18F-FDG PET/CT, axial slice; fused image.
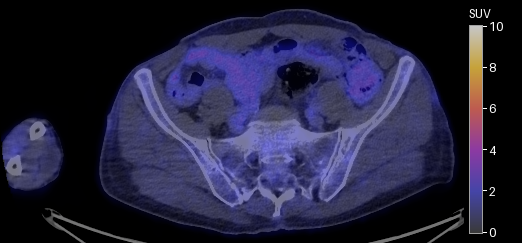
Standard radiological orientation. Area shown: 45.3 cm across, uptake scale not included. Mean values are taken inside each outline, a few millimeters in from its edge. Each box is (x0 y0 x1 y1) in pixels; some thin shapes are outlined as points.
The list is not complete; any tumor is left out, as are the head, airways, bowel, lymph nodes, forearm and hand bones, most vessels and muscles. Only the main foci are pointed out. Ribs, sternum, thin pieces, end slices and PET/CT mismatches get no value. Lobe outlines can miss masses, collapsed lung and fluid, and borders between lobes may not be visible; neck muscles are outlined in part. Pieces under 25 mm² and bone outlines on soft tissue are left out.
The slice passes through the pelvis.
Outlined structures:
- Left iliac artery: (311 102 316 110)
- Right iliac artery: (251 95 255 102)
- Left iliac vein: (305 109 322 126)
- Right iliac vein: (227 108 246 128); SUVmean 1.9
- Left deep back muscles: (285 199 310 215); SUVmean 0.9
- Right deep back muscles: (244 196 271 216); SUVmean 1.0
- Left gluteus maximus: outline 410,153 421,158 421,167 415,175 347,210 327,211 328,206 357,181; SUVmean 0.8
- Right gluteus maximus: (130 167 229 217); SUVmean 0.8
- Left gluteus medius: (354 79 429 173); SUVmean 0.8
- Right gluteus medius: (119 103 200 180); SUVmean 0.8
- Right gluteus minimus: (134 91 168 138)
- Left iliopsoas: (314 72 393 126); SUVmean 0.7
- Right iliopsoas: (159 84 232 137); SUVmean 0.6
- Left ilium: outline 404,56 410,57 414,65 400,97 363,138 343,186 328,200 321,199 323,180 337,154 342,130 364,123 379,109 392,88 400,59; SUVmean 1.3
- Right ilium: outline 143,68 150,71 153,88 167,116 190,136 206,141 210,156 241,197 240,203 231,206 214,195 191,152 156,122 134,79; SUVmean 1.3
- Sacrum: (208 120 340 215); SUVmean 1.3